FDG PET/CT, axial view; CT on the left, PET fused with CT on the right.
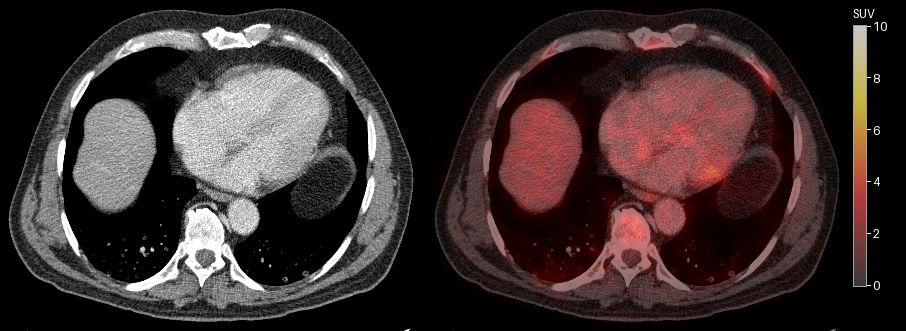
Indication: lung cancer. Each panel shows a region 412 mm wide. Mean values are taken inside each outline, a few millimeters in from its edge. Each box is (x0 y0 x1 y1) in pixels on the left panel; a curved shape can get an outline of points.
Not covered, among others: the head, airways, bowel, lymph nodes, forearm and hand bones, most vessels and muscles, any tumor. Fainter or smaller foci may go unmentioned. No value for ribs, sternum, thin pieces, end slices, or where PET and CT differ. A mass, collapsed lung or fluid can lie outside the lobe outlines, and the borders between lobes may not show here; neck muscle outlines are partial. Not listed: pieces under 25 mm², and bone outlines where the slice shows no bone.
Lower chest and upper abdomen.
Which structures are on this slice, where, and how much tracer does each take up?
| Structure | Location | Uptake |
|---|---|---|
| liver | (74 100 155 210) | mean SUV 2.3 |
| lower lobe of the left lung | (234 166 366 284) | mean SUV 0.5, well below the liver |
| lower lobe of the right lung | (63 123 196 282) | mean SUV 0.7, well below the liver |
| middle lobe of the right lung | outline 153,48 175,49 185,58 150,82 152,93 149,95 100,99 87,109 81,122 71,125 80,99 97,77 119,60 and (150 97 173 155) | mean SUV 0.3, well below the liver |
| upper lobe of the left lung | (347 94 367 165) | - |
| heart muscle | outline 305,83 319,86 329,97 330,118 324,135 309,164 298,176 282,184 263,184 262,177 289,165 307,142 322,113 319,96 303,93 291,99 239,150 234,144 234,136 246,120 283,91 | mean SUV 2.4, similar to the liver |
| left atrium | (211 154 259 187) | mean SUV 1.9, below the liver |
| right atrium | (171 94 229 175) | mean SUV 2.1, similar to the liver |
| left ventricle | (240 94 321 178) | mean SUV 2.0, similar to the liver |
| right ventricle | (205 66 309 135) | mean SUV 1.6, below the liver |
| aorta | (228 199 259 235) | mean SUV 2.1, similar to the liver |
| IVC | (202 168 212 176) | - |
| left paraspinal muscles | (205 274 253 302) | mean SUV 0.7 |
| right paraspinal muscles | (156 273 196 298) | mean SUV 0.8 |
| sternum | (212 31 247 49) | - |
| vertebrae (parts of two levels) | (186 208 223 267) and (189 265 220 284) | mean SUV 3.0 |
| right ribs | (116 40 138 58) and (71 72 92 107) and (59 140 64 175) and (62 214 79 255) and outline 180,244 184,246 185,254 178,260 171,278 145,289 127,288 158,273 170,261 | - |
| left ribs | (319 50 341 78) and (368 119 375 159) and (362 179 373 212) and (313 239 349 279) and outline 226,244 239,268 260,289 253,288 233,277 229,261 223,255 | - |